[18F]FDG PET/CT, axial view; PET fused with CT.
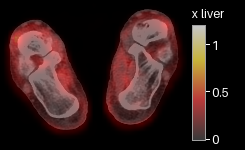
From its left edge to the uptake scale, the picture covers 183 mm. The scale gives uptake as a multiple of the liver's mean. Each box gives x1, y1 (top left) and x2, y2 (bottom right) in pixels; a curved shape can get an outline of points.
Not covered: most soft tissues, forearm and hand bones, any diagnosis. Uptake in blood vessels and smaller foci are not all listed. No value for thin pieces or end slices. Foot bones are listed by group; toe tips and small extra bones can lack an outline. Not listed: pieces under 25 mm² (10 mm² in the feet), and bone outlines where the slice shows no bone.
The slice passes through the ankles or feet.
Anatomy and uptake:
Left tarsal bones: x1=119 y1=19 x2=169 y2=109; mean uptake 0.1 times the liver's
Right tarsal bones: x1=18 y1=30 x2=78 y2=117; mean uptake 0.1 times the liver's